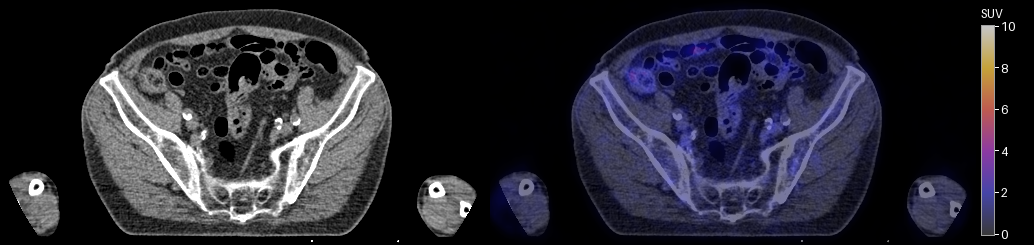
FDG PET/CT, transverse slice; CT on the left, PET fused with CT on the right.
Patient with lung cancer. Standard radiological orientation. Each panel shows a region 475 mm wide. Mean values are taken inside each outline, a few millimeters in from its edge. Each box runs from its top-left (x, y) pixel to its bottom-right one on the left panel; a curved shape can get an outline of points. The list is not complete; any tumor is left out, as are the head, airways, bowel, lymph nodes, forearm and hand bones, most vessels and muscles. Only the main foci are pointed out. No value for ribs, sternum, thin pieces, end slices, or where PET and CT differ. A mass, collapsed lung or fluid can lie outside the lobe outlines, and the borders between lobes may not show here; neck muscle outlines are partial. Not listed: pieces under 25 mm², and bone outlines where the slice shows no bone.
Pelvis.
| Structure | Location | Uptake |
|---|---|---|
| left iliac artery | (290, 114) to (300, 124) | - |
| right iliac artery | (182, 109) to (192, 119) | - |
| left iliac vein | (279, 122) to (292, 134) | - |
| right iliac vein | (187, 119) to (198, 128) | - |
| left gluteus maximus | outline (358, 159) (363, 160) (360, 173) (335, 210) (303, 221) (288, 218) (314, 189) (340, 176) | SUVmean about 0.5 |
| right gluteus maximus | outline (110, 162) (123, 166) (147, 185) (190, 200) (203, 218) (200, 221) (165, 218) (134, 207) (117, 185) | SUVmean about 0.5 |
| left gluteus medius | outline (375, 97) (380, 97) (383, 102) (383, 111) (372, 138) (332, 173) (313, 181) (314, 172) (325, 155) (367, 118) | SUVmean about 0.6 |
| right gluteus medius | outline (91, 108) (98, 109) (128, 145) (160, 165) (167, 178) (153, 181) (108, 161) (91, 124) | SUVmean about 0.6 |
| left gluteus minimus | outline (370, 88) (372, 94) (363, 119) (340, 141) (328, 145) (328, 140) (353, 118) (362, 95) | SUVmean about 0.7 |
| right gluteus minimus | outline (102, 92) (109, 97) (118, 116) (149, 145) (152, 153) (136, 147) (117, 130) (102, 108) (99, 99) | SUVmean about 0.6 |
| left iliopsoas | (298, 74) to (354, 130) | SUVmean about 0.7 |
| right iliopsoas | (128, 88) to (181, 130) | SUVmean about 0.8 |
| left ilium | outline (358, 66) (372, 72) (374, 81) (361, 94) (352, 118) (324, 143) (315, 167) (295, 201) (288, 202) (291, 165) (298, 150) (296, 140) (302, 134) (320, 128) (338, 110) (355, 81) | SUVmean about 1.1 |
| right ilium | outline (113, 71) (141, 113) (183, 143) (196, 177) (190, 195) (162, 164) (151, 145) (122, 119) (113, 97) (101, 84) (102, 77) | SUVmean about 1.0 |
| sacrum | (187, 141) to (297, 221) | SUVmean about 0.7 |